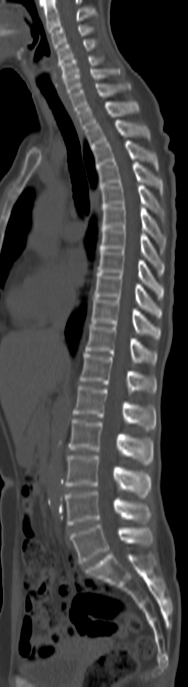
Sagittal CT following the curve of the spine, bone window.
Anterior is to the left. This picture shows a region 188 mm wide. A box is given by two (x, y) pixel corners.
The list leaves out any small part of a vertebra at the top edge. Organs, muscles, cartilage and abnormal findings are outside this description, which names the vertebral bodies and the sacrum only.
The vertebral bodies shown are:
- C2: (44, 0)-(60, 32) (only partly shown)
- C3: (52, 31)-(65, 44)
- C4: (57, 47)-(71, 59)
- C5: (61, 63)-(77, 74)
- C6: (64, 75)-(79, 89)
- C7: (71, 93)-(86, 107)
- T1: (78, 109)-(93, 125)
- T2: (86, 128)-(103, 144)
- T3: (94, 145)-(112, 164)
- T4: (99, 165)-(119, 185)
- T5: (102, 186)-(122, 206)
- T6: (102, 207)-(125, 227)
- T7: (102, 228)-(125, 248)
- T8: (99, 252)-(124, 272)
- T9: (96, 276)-(121, 296)
- T10: (92, 300)-(118, 323)
- T11: (87, 327)-(115, 350)
- T12: (81, 356)-(110, 382)
- L1: (75, 387)-(105, 413)
- L2: (70, 420)-(101, 448)
- L3: (66, 456)-(98, 485)
- L4: (66, 492)-(98, 522)
- L5: (72, 526)-(107, 560)
- Sacrum and coccyx: (86, 552)-(171, 677)